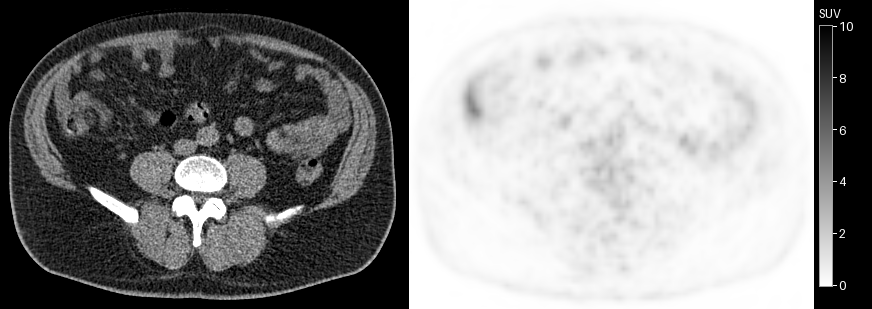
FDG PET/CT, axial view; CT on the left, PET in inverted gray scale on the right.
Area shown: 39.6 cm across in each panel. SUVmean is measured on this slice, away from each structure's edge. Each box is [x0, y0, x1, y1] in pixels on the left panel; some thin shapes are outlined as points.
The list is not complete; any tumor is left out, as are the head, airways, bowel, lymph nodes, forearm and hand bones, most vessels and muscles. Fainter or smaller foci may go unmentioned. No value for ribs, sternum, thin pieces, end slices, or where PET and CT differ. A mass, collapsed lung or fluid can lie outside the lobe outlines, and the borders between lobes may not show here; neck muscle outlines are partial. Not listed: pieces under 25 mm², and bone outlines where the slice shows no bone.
Level of the iliac crests.
[{"structure": "aorta", "location": "[198, 126, 219, 145]", "uptake": "SUVmean 1.9"}, {"structure": "inferior vena cava", "location": "[174, 138, 196, 154]", "uptake": "SUVmean 1.9"}, {"structure": "left deep back muscles", "location": "[206, 214, 263, 268]", "uptake": "SUVmean 0.7"}, {"structure": "right deep back muscles", "location": "[138, 209, 189, 264]", "uptake": "SUVmean 0.8"}, {"structure": "left psoas", "location": "[227, 154, 263, 196]", "uptake": "SUVmean 0.7"}, {"structure": "right psoas", "location": "[132, 151, 173, 193]", "uptake": "SUVmean 0.7"}, {"structure": "left ilium", "location": "[266, 205, 302, 224]"}, {"structure": "right ilium", "location": "outline 87,186 96,188 133,209 137,214 136,224 130,224 101,204", "uptake": "SUVmean 1.0"}, {"structure": "vertebrae (parts of two levels)", "location": "[175, 155, 226, 191] and [172, 195, 189, 210] and [209, 198, 225, 214] and outline 189,200 193,201 195,211 199,212 208,201 220,214 220,217 207,216 203,220 197,245 194,245 194,223 188,214 177,213 184,201", "uptake": "SUVmean 1.8"}]
Further areas of uptake in the abdomen or pelvis: [59, 96, 68, 114]; peak SUV 5.0 in this picture.